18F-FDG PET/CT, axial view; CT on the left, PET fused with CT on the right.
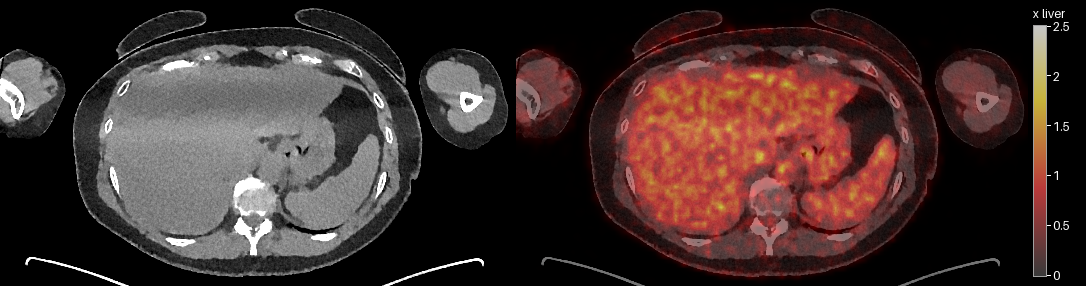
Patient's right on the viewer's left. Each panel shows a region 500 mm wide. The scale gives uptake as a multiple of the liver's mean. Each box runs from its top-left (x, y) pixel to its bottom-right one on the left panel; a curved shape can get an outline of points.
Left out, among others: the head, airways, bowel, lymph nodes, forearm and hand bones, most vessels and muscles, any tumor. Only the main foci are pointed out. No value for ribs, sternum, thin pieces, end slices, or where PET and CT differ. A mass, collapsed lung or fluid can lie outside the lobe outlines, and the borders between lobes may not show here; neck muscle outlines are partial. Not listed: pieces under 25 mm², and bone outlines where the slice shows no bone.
Abdominal level.
| Structure | Location | Uptake |
|---|---|---|
| liver | (110, 63) to (340, 234) | mean uptake on this slice 1.0 times the whole liver's mean |
| spleen | (285, 135) to (380, 228) | mean uptake 0.9 times the liver's |
| stomach | (278, 115) to (335, 183) | mean uptake 0.9 times the liver's |
| aorta | (258, 158) to (281, 183) | mean uptake 1.0 times the liver's |
| inferior vena cava | (230, 163) to (238, 171) | - |
| left deep back muscles | (260, 232) to (317, 255) | mean uptake 0.3 times the liver's |
| right deep back muscles | (197, 233) to (248, 255) | mean uptake 0.3 times the liver's |
| left humerus | (461, 91) to (483, 111) | mean uptake 0.2 times the liver's |
| right humerus | (0, 77) to (23, 119) | mean uptake 0.2 times the liver's |
| vertebrae (parts of two levels) | (234, 178) to (270, 214) and (235, 218) to (250, 229) and (260, 220) to (271, 229) and (235, 229) to (268, 254) | - |
| right ribs | (118, 81) to (128, 94) and (104, 119) to (111, 132) and (109, 167) to (117, 191) and (166, 238) to (194, 245) | - |
| left ribs | (346, 61) to (360, 75) and (374, 93) to (382, 106) and (386, 127) to (391, 142) and (375, 172) to (385, 197) and (311, 233) to (336, 240) | - |